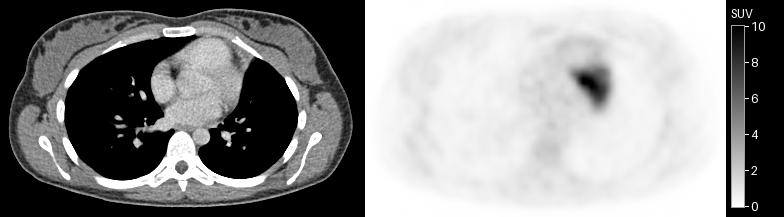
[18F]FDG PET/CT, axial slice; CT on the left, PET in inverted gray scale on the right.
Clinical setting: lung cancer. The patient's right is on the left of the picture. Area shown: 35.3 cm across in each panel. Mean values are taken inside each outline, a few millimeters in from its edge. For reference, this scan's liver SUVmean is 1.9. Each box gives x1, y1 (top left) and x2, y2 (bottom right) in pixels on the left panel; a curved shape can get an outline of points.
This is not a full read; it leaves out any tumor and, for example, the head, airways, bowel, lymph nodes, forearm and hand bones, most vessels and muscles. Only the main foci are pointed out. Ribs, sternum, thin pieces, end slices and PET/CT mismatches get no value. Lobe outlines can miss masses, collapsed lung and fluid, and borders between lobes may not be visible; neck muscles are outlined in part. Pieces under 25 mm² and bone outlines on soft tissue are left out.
The slice passes through the chest.
[{"structure": "lower lobe of the left lung", "location": "x1=200 y1=110 x2=294 y2=178", "uptake": "mean SUV 0.5, well below the liver"}, {"structure": "lower lobe of the right lung", "location": "x1=64 y1=99 x2=172 y2=179", "uptake": "mean SUV 0.6, well below the liver"}, {"structure": "middle lobe of the right lung", "location": "x1=66 y1=50 x2=159 y2=110", "uptake": "mean SUV 0.5, well below the liver"}, {"structure": "upper lobe of the left lung", "location": "x1=241 y1=59 x2=297 y2=130", "uptake": "mean SUV 0.4, well below the liver"}, {"structure": "upper lobe of the right lung", "location": "x1=115 y1=37 x2=188 y2=59"}, {"structure": "heart muscle", "location": "x1=207 y1=67 x2=239 y2=99", "uptake": "mean SUV 9.1, well above the liver"}, {"structure": "left atrium", "location": "x1=167 y1=93 x2=220 y2=124", "uptake": "mean SUV 1.5, below the liver"}, {"structure": "right atrium", "location": "x1=149 y1=60 x2=174 y2=101", "uptake": "mean SUV 1.3, below the liver"}, {"structure": "left ventricle", "location": "x1=204 y1=79 x2=211 y2=89"}, {"structure": "right ventricle", "location": "x1=177 y1=39 x2=231 y2=70", "uptake": "mean SUV 1.8, similar to the liver"}, {"structure": "aorta", "location": "x1=177 y1=68 x2=205 y2=95 and x1=192 y1=128 x2=209 y2=146", "uptake": "mean SUV 1.4, below the liver"}, {"structure": "left paraspinal muscles", "location": "x1=187 y1=180 x2=219 y2=198", "uptake": "mean SUV 0.9"}, {"structure": "right paraspinal muscles", "location": "x1=146 y1=180 x2=179 y2=198", "uptake": "mean SUV 0.9"}, {"structure": "left scapula", "location": "x1=288 y1=132 x2=320 y2=183"}, {"structure": "right scapula", "location": "x1=39 y1=136 x2=69 y2=178"}, {"structure": "sternum", "location": "x1=163 y1=27 x2=194 y2=36"}, {"structure": "vertebrae (parts of two levels)", "location": "outline 177,133 185,133 191,139 194,166 212,183 203,183 194,176 169,176 160,183 150,184 169,164 167,145 and x1=179 y1=180 x2=186 y2=189", "uptake": "mean SUV 1.8"}, {"structure": "right ribs", "location": "x1=103 y1=42 x2=125 y2=53 and x1=66 y1=71 x2=77 y2=87 and x1=56 y1=102 x2=63 y2=121 and x1=64 y1=139 x2=77 y2=164 and outline 164,158 164,168 147,183 129,187 110,187 101,184 98,179 137,179 151,173"}, {"structure": "left ribs", "location": "x1=233 y1=37 x2=262 y2=58 and x1=286 y1=79 x2=299 y2=99 and x1=298 y1=111 x2=305 y2=129 and x1=283 y1=140 x2=296 y2=163 and outline 197,156 209,170 220,176 229,179 263,177 262,181 251,186 220,183 196,165"}]